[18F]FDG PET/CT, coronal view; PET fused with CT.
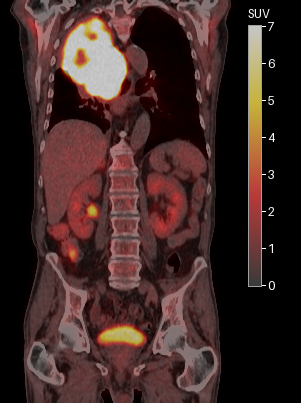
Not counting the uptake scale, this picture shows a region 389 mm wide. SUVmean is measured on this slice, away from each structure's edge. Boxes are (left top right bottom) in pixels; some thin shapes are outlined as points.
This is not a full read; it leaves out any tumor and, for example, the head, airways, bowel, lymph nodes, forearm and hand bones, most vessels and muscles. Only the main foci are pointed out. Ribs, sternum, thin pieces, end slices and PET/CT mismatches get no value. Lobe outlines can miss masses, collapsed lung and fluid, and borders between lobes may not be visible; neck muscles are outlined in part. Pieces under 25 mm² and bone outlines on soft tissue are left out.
The plane lies in the middle of the trunk.
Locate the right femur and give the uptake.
At (27 341 62 385) and (57 328 78 350); SUVmean 0.3.
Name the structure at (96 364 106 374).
Right inferior pubic (ischiopubic) ramus and ischium.
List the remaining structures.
Left iliac vein: (139 279 157 301); SUVmean 0.7, below the liver
Right ilium and acetabulum: outline 50,251 56,253 59,271 66,282 76,289 85,291 86,299 80,314 88,339 88,353 74,350 76,337 72,333 64,333 60,329 60,322 65,312 66,291 62,279 57,275 51,262 45,258 46,253; SUVmean 0.8
Right gluteus minimus: outline 59,289 64,292 65,300 61,320 53,335 40,340 45,335 57,306 57,291; SUVmean 0.7
Left gluteus minimus: (181 292 197 340); SUVmean 0.6
Right scapula: outline 60,2 64,2 68,8 65,12 59,12 56,15 50,28 47,44 44,50 39,52 39,55 35,21 47,14 51,4 59,4 and (35 62 40 98); SUVmean 0.7
Right middle lobe: (64 84 67 89)
Right ribs: (90 7 97 12) and (65 19 73 27) and (55 39 58 48) and (51 56 54 65) and (49 73 53 81) and (48 88 52 96) and (46 103 50 113) and (43 120 47 128) and (40 141 44 151) and (38 174 41 185) and (42 206 44 211)
Sacrum: (109 281 138 290)
Pancreas: (176 171 187 179)
Spleen: (149 139 205 171); SUVmean 1.0, similar to the liver
Left femur: (164 330 216 391); SUVmean 0.3
Right iliacus: (65 274 83 286)
Left kidney: (147 172 186 237); SUVmean 1.6, above the liver
Liver: (43 120 106 224); SUVmean 1.1
Right humerus: (25 0 48 20); SUVmean 0.2
Left ilium and acetabulum: outline 196,257 202,257 205,265 200,268 181,294 180,310 185,333 167,337 166,344 171,353 153,353 153,341 156,338 163,316 161,300 170,292 177,291 190,278; SUVmean 0.7
Right lower lobe: outline 60,67 69,71 69,80 81,101 77,108 89,107 89,110 94,112 99,109 102,113 97,115 101,120 102,118 107,122 106,126 103,126 104,130 93,121 82,119 81,117 62,119 48,130 53,108 56,71 and (88 99 91 104); SUVmean 0.2, well below the liver
Right gluteus medius: (29 262 56 342); SUVmean 0.5
Left iliacus: (164 272 189 291)
Urinary bladder: (97 328 145 346); peak SUV 6.2 in this picture
Right kidney: (67 172 101 237); SUVmean 1.7, above the liver
Left clavicle: (171 0 180 1)
Left inferior pubic (ischiopubic) ramus and ischium: (134 364 144 376)
Left upper lobe: (131 7 193 81); SUVmean 0.2, well below the liver
Left ribs: (140 0 167 8) and (132 19 133 23) and (178 19 183 25) and (186 32 191 40) and (191 49 195 59) and (194 69 199 80) and (196 90 199 100) and (198 116 204 128) and (206 142 209 156) and (207 184 210 192)
Left gluteus medius: (191 268 213 340); SUVmean 0.6
Left psoas: (139 184 155 258); SUVmean 0.7
Left scapula: (176 0 208 46) and (206 75 209 87); SUVmean 0.6
Vertebrae (parts of 12 levels): (109 0 127 6) and (123 0 139 12) and outline 98,6 114,7 112,15 113,17 116,17 117,19 124,19 125,17 127,18 126,20 111,21 113,17 108,12 104,12 and (113 21 130 36) and (120 37 127 42) and (120 131 124 134) and (111 135 129 151) and (109 152 136 170) and (109 172 138 190) and (111 195 136 213) and (111 217 138 235) and (111 238 138 258) and (107 261 140 278); SUVmean 1.2
Left lower lobe: (144 64 206 156); SUVmean 0.3, well below the liver
Right psoas: (95 195 108 246); SUVmean 0.6
Right deep back muscles: (99 0 108 3)
Left humerus: (201 0 216 12)
Aorta: (130 107 150 147) and (126 45 147 78); SUVmean 0.7, below the liver
Right adrenal gland: (98 159 103 166)
Right clavicle: (61 0 74 8)
On PET there is increased uptake at (88 206 95 215), in or next to the right kidney (peak SUV 5.5 in this picture).
An area of increased uptake lies in the chest, right of the midline, next to the right lower lobe, covering (60 17 127 100); peak above SUV 7, the top of the scale.